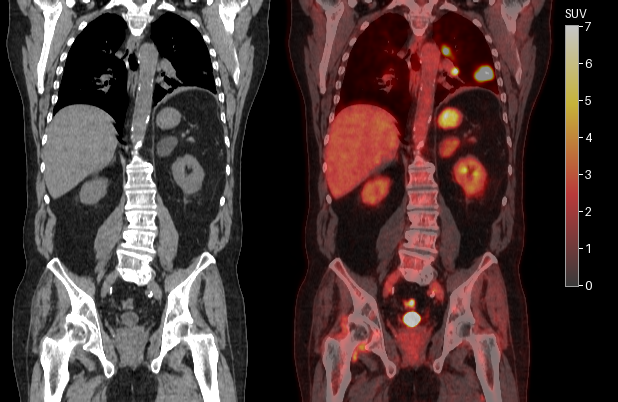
FDG PET/CT, coronal reformat; left: CT; right: fused PET/CT.
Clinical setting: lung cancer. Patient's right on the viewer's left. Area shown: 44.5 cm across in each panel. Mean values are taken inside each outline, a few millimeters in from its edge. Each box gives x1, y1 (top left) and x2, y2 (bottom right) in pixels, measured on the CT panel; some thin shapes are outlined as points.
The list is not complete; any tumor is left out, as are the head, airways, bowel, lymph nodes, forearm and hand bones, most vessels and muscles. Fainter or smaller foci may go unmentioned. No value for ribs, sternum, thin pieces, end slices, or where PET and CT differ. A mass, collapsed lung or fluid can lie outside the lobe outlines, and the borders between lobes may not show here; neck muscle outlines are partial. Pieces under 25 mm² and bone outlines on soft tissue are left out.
The plane lies in the back part of the trunk.
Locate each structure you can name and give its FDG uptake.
Outlined structures:
Right adrenal gland: x1=112 y1=156 x2=114 y2=162
Urinary bladder: x1=121 y1=312 x2=137 y2=326; peak above SUV 7, the top of the scale
Left kidney: x1=171 y1=154 x2=203 y2=194; SUVmean 3.2
Right kidney: x1=79 y1=177 x2=107 y2=204; SUVmean 3.1
Liver: x1=44 y1=105 x2=116 y2=197; SUVmean 2.7
Left lower lobe: outline 176,72 206,75 207,82 213,90 214,88 215,92 205,89 203,85 181,85 178,89 169,92 155,103 153,97 155,86 158,84 164,88 167,85 164,80 165,77 173,79 176,76; SUVmean 1.2
Right lower lobe: x1=53 y1=61 x2=126 y2=141; SUVmean 0.8
Left upper lobe: x1=151 y1=12 x2=214 y2=89; SUVmean 0.9 away from the foci
Right upper lobe: x1=65 y1=14 x2=125 y2=69; SUVmean 0.9
Pancreas: x1=188 y1=137 x2=193 y2=141
Stomach: x1=155 y1=107 x2=180 y2=129; SUVmean 4.9
Aorta: x1=131 y1=42 x2=158 y2=146; SUVmean 2.2
Left iliac vein: x1=148 y1=279 x2=161 y2=299; SUVmean 2.4
Right iliac vein: x1=101 y1=270 x2=116 y2=297; SUVmean 2.3
Portal and splenic vein: x1=181 y1=133 x2=186 y2=136
Pulmonary artery: x1=159 y1=61 x2=169 y2=67
Left gluteus medius: x1=202 y1=265 x2=223 y2=329; SUVmean 1.2
Right gluteus medius: x1=30 y1=270 x2=51 y2=341; SUVmean 0.7
Left gluteus minimus: x1=188 y1=279 x2=205 y2=329; SUVmean 1.2
Right gluteus minimus: x1=46 y1=279 x2=70 y2=336; SUVmean 1.1
Left psoas: x1=157 y1=198 x2=175 y2=269; SUVmean 0.6
Left iliopsoas: x1=165 y1=260 x2=197 y2=290; SUVmean 0.6
Right psoas: x1=96 y1=197 x2=123 y2=276; SUVmean 0.5
Right iliopsoas: x1=68 y1=272 x2=94 y2=294; SUVmean 0.6
Left ilium, acetabulum and ischium: outline 203,253 209,253 214,262 210,262 206,268 202,269 189,286 187,311 192,320 190,324 182,324 176,328 180,337 179,341 162,356 159,369 154,373 151,369 151,362 153,358 157,358 160,354 168,295 196,268; SUVmean 1.1
Right ilium, acetabulum and ischium: outline 52,258 57,258 70,280 84,291 93,302 104,359 112,365 110,376 105,375 98,356 83,347 90,336 90,330 78,322 66,320 66,316 71,313 71,300 64,284 47,266 47,263; SUVmean 1.1
Sacrum: x1=123 y1=274 x2=142 y2=283
Left clavicle: x1=191 y1=0 x2=196 y2=1
Right clavicle: x1=82 y1=0 x2=88 y2=3
Left femur: x1=174 y1=321 x2=218 y2=401; SUVmean 0.7
Right femur: x1=40 y1=319 x2=87 y2=401; SUVmean 0.9
Left humerus: x1=220 y1=0 x2=247 y2=13; SUVmean 0.3
Right humerus: x1=34 y1=0 x2=58 y2=10; SUVmean 0.3
Left scapula: x1=218 y1=4 x2=234 y2=34 and x1=233 y1=67 x2=238 y2=83 and x1=207 y1=0 x2=212 y2=4; SUVmean 0.9
Right scapula: outline 59,0 61,2 61,11 51,35 42,75 42,90 40,92 38,90 37,67 45,36 43,11 53,9 and x1=65 y1=0 x2=73 y2=8; SUVmean 0.9
Vertebrae (parts of 9 levels): x1=117 y1=0 x2=154 y2=18 and x1=128 y1=18 x2=146 y2=32 and x1=134 y1=33 x2=139 y2=34 and x1=127 y1=156 x2=150 y2=166 and x1=125 y1=169 x2=153 y2=187 and x1=125 y1=190 x2=155 y2=208 and x1=126 y1=211 x2=155 y2=229 and x1=122 y1=230 x2=153 y2=252 and x1=116 y1=249 x2=150 y2=275; SUVmean 1.7
Right ribs: x1=105 y1=0 x2=116 y2=8 and x1=78 y1=21 x2=85 y2=29 and x1=67 y1=39 x2=73 y2=45 and x1=60 y1=53 x2=65 y2=60 and x1=56 y1=67 x2=61 y2=74 and x1=54 y1=81 x2=58 y2=89 and x1=51 y1=97 x2=56 y2=104 and x1=47 y1=112 x2=50 y2=122 and x1=42 y1=135 x2=45 y2=145 and x1=40 y1=163 x2=43 y2=171 and x1=45 y1=195 x2=48 y2=203
Left ribs: x1=159 y1=2 x2=173 y2=10 and x1=191 y1=19 x2=198 y2=27 and x1=203 y1=37 x2=209 y2=43 and x1=210 y1=49 x2=215 y2=57 and x1=213 y1=61 x2=217 y2=69 and x1=215 y1=79 x2=219 y2=85 and x1=219 y1=93 x2=223 y2=103 and x1=221 y1=114 x2=225 y2=122 and x1=225 y1=137 x2=228 y2=146 and x1=226 y1=165 x2=229 y2=175 and x1=220 y1=198 x2=223 y2=204
On PET there is increased uptake at x1=177 y1=167 x2=184 y2=173 and x1=191 y1=172 x2=196 y2=176, in or next to the left kidney (brightest of these: peak SUV 5.6 in this picture).
There is a focus of increased uptake in the left upper lobe (peak above SUV 7, the top of the scale), at x1=159 y1=46 x2=168 y2=55. Focal uptake at the edge of the left upper lobe, at x1=191 y1=65 x2=211 y2=82: peak above SUV 7, the top of the scale. There is a focus of increased uptake in the chest, left of the midline, next to the left upper lobe and the left lower lobe (peak above SUV 7, the top of the scale), at x1=168 y1=67 x2=176 y2=74.
There is increased uptake at x1=125 y1=300 x2=131 y2=306 and x1=78 y1=346 x2=80 y2=348 (brightest of these: peak above SUV 7, the top of the scale).